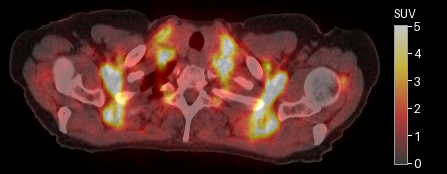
PET/CT with FDG, transverse slice; fused image.
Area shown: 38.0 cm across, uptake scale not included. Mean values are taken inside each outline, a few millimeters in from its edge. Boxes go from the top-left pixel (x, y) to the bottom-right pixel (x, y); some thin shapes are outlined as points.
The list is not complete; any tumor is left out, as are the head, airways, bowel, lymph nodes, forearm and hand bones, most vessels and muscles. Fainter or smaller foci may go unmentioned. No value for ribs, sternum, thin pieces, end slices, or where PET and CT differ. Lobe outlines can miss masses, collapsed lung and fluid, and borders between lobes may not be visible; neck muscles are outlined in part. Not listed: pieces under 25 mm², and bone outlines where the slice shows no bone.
Level of the thoracic inlet.
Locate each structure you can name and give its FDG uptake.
[{"structure": "right upper lobe", "location": "(143, 65) to (171, 89)"}, {"structure": "left thyroid lobe", "location": "(200, 29) to (217, 58)"}, {"structure": "right thyroid lobe", "location": "(176, 28) to (196, 54)"}, {"structure": "left deep back muscles", "location": "(194, 108) to (223, 137)", "uptake": "SUVmean about 0.9"}, {"structure": "right deep back muscles", "location": "(154, 105) to (183, 132)", "uptake": "SUVmean about 1.0"}, {"structure": "left clavicle", "location": "(246, 56) to (262, 79)"}, {"structure": "right clavicle", "location": "(125, 44) to (145, 67)"}, {"structure": "left humerus", "location": "(303, 67) to (340, 107)", "uptake": "SUVmean about 0.3"}, {"structure": "right humerus", "location": "(52, 58) to (77, 82)", "uptake": "SUVmean about 0.7"}, {"structure": "left scapula", "location": "(278, 94) to (321, 119) and (312, 124) to (326, 144)", "uptake": "SUVmean about 0.8"}, {"structure": "right scapula", "location": "outline (77, 74) (85, 88) (99, 88) (104, 93) (100, 107) (87, 104) (99, 117) (101, 128) (96, 116) (82, 102) (72, 100) (55, 85) and (58, 107) to (71, 132)", "uptake": "SUVmean about 1.0"}, {"structure": "vertebrae (parts of two levels)", "location": "(177, 65) to (206, 87) and outline (178, 88) (182, 88) (183, 100) (189, 107) (201, 91) (210, 98) (220, 99) (219, 106) (200, 107) (189, 119) (186, 140) (183, 138) (186, 129) (183, 111) (176, 104) (161, 100) (164, 95) (173, 95)", "uptake": "SUVmean about 1.1"}, {"structure": "right ribs", "location": "(127, 71) to (143, 81) and (160, 84) to (172, 90) and (117, 91) to (134, 103)"}, {"structure": "left ribs", "location": "(234, 78) to (251, 89) and outline (213, 89) (246, 98) (259, 99) (262, 101) (262, 106) (250, 109) (243, 101) (223, 98) (212, 92)"}]
An area of increased uptake lies in the chest, left of the midline, covering (248, 60) to (287, 140); peak over SUV 5, where the scale ends. An area of increased uptake lies in the chest, right of the midline, next to the right scapula, covering (99, 56) to (126, 128); peak over SUV 5, where the scale ends. Increased uptake in the lower neck or upper chest, left of the midline, next to the left thyroid lobe and a left rib covers (211, 34) to (238, 91) (peak over SUV 5, where the scale ends). Focal uptake in the lower neck or upper chest, right of the midline, next to the right upper lobe and the right thyroid lobe, at (153, 25) to (175, 70): peak over SUV 5, where the scale ends. A focus of increased uptake lies in the lower neck or upper chest, right of the midline, next to the spine and a right rib, at (164, 90) to (173, 94); peak SUV 3.0 in this picture. At the edge of a vertebra, degenerative change or muscle can take up FDG; infection, inflammation or a tumor can look the same.